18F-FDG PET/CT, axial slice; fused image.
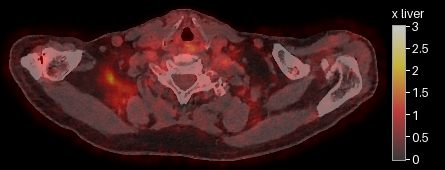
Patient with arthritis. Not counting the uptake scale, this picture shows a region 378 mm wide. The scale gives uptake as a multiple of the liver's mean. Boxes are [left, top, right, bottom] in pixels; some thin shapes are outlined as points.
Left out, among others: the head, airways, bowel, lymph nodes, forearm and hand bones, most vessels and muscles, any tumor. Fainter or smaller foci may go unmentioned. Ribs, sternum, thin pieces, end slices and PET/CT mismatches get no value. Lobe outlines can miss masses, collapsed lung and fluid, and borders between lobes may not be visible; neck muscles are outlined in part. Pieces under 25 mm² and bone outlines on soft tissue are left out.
The slice passes through the lower neck.
Left deep back muscles (part), [191, 101, 217, 125], mean uptake 0.3 times the liver's. Right deep back muscles (part) [150, 92, 174, 120]: mean uptake 0.5 times the liver's. Left clavicle, [269, 40, 311, 77] and [321, 62, 328, 77], mean uptake 0.3 times the liver's. Right clavicle, [42, 45, 87, 79], mean uptake 0.4 times the liver's. Left scapula, [311, 57, 360, 120], mean uptake 0.3 times the liver's. Right scapula, [19, 52, 44, 91], mean uptake 0.4 times the liver's. The vertebrae (parts of two levels) are at [148, 60, 210, 101] and [206, 80, 225, 96], mean uptake 0.6 times the liver's.